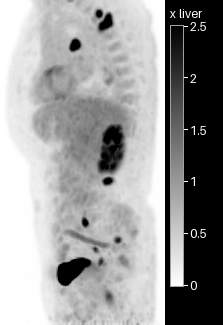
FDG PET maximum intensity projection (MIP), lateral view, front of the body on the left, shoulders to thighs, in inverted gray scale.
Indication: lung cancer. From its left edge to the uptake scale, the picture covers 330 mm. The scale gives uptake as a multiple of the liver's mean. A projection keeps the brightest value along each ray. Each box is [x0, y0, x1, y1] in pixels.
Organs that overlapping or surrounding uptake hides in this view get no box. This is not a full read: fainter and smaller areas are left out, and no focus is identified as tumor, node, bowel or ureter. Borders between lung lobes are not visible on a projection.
Heart [28, 54, 93, 108]: peak uptake 1.7 times the liver's mean. The liver is at [30, 89, 132, 183], projected value about 1.1 x the liver's mean. The urinary bladder is at [55, 257, 99, 295], peak over 2.5 x liver, where the scale ends. Kidney region [95, 117, 129, 175]: peak over 2.5 x liver, where the scale ends.
A focus of increased uptake lies at the level of the chest, at [97, 12, 113, 33]; peak over 2.5 x liver, where the scale ends. A focus of increased uptake lies at the level of the chest, at [68, 38, 81, 52]; peak over 2.5 x liver, where the scale ends. Focal uptake at the level of the abdomen, at [102, 177, 113, 185]: peak over 2.5 x liver, where the scale ends. At the edge of a vertebra, degenerative change or muscle can take up FDG; infection, inflammation or a tumor can look the same.
There is also increased uptake at [81, 217, 88, 228] on this projection (peak over 2.5 x liver, where the scale ends).